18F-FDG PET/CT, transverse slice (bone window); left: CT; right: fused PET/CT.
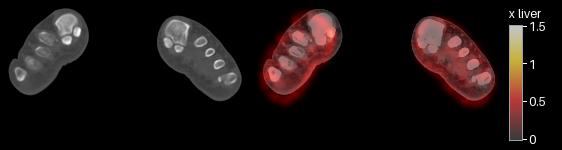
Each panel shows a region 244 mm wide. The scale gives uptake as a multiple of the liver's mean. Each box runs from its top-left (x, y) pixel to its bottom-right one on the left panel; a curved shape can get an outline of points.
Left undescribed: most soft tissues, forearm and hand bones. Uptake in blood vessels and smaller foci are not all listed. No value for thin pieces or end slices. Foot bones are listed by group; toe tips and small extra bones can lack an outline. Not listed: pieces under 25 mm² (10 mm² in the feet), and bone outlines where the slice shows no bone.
The slice passes through the ankles or feet.
Anatomy and uptake:
Left metatarsal bones: (164, 19) to (189, 52) and (220, 72) to (235, 84) and (193, 36) to (206, 47) and (213, 59) to (224, 69) and (204, 47) to (214, 56); mean uptake 0.2 times the liver's
Right metatarsal and toe bones: (55, 12) to (80, 44) and (35, 31) to (54, 56) and (26, 57) to (37, 68) and (15, 67) to (25, 80); mean uptake 0.4 times the liver's